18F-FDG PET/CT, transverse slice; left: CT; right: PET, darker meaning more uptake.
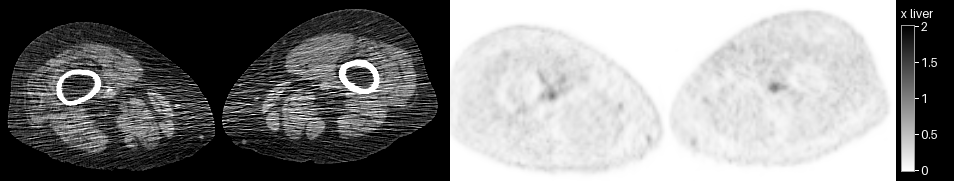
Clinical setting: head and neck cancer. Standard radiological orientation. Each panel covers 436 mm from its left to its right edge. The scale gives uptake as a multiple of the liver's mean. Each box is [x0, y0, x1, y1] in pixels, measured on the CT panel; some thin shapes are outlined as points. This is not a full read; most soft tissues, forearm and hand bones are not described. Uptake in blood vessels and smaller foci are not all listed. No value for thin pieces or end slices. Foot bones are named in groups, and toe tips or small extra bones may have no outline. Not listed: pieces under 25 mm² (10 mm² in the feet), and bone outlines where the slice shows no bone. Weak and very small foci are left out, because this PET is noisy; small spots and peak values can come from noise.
Thighs.
| Structure | Location | Uptake |
|---|---|---|
| left femur | [339, 60, 379, 94] | about 0.1 x liver |
| right femur | [56, 69, 100, 105] | about 0.2 x liver |